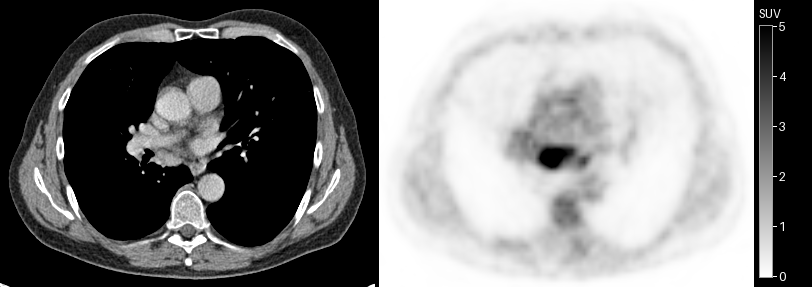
[18F]FDG PET/CT, axial slice; CT on the left, PET in inverted gray scale on the right.
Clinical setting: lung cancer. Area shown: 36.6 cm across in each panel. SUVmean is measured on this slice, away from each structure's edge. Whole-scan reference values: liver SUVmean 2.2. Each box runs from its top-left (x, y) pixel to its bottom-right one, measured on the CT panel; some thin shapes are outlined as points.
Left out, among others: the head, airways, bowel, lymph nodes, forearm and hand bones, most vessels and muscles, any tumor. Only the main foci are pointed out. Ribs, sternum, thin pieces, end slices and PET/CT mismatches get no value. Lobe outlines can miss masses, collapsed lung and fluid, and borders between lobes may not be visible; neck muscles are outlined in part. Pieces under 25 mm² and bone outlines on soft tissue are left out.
Thoracic level.
| Structure | Location | Uptake |
|---|---|---|
| left lower lobe | (207, 115) to (315, 245) | SUVmean about 0.2, well below the liver |
| right lower lobe | (64, 107) to (192, 239) | SUVmean about 0.2, well below the liver |
| right middle lobe | (85, 95) to (146, 150) | SUVmean about 0.4, well below the liver |
| left upper lobe | (179, 37) to (315, 142) | SUVmean about 0.4, well below the liver |
| right upper lobe | (65, 41) to (183, 116) | SUVmean about 0.3, well below the liver |
| aorta | (156, 89) to (189, 120) and (197, 172) to (224, 202) | SUVmean about 1.8, below the liver |
| pulmonary artery | (187, 77) to (220, 113) and (134, 134) to (178, 150) | SUVmean about 1.6, below the liver |
| left deep back muscles | (194, 246) to (235, 265) | SUVmean about 1.2 |
| right deep back muscles | (142, 244) to (183, 262) | SUVmean about 0.8 |
| left scapula | (308, 170) to (340, 213) | - |
| right scapula | (34, 169) to (73, 219) | - |
| sternum | (174, 28) to (218, 40) | - |
| vertebrae (parts of two levels) | (171, 191) to (204, 228) and (168, 237) to (206, 251) and (185, 258) to (190, 265) | SUVmean about 2.5 |
| right ribs | (85, 43) to (112, 63) and (59, 89) to (69, 110) and (57, 138) to (63, 159) and (68, 186) to (79, 219) | - |
| left ribs | (273, 35) to (297, 53) and (314, 87) to (323, 113) and (314, 143) to (321, 166) and (294, 191) to (309, 225) and (207, 233) to (218, 241) | - |
A focus of increased uptake lies in the chest, right of the midline, next to the right lower lobe and the pulmonary artery, at (157, 147) to (188, 169); peak over SUV 5, where the scale ends. There is a focus of increased uptake in the chest, left of the midline (peak SUV 3.8 in this picture), at (200, 158) to (208, 165).